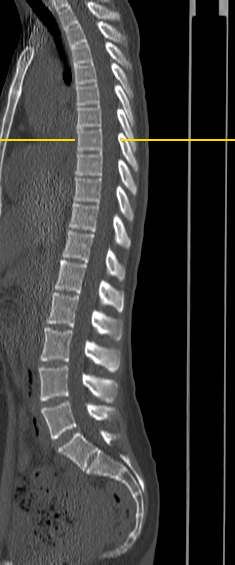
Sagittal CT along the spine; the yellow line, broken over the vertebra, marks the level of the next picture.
The line runs through the body of T8.
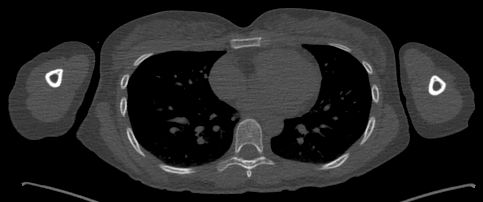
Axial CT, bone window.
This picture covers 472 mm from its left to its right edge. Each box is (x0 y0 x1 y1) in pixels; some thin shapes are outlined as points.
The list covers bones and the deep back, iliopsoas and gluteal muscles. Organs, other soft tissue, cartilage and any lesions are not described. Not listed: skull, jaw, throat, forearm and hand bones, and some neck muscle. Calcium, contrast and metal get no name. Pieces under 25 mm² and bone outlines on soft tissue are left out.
Labeled structures:
T8 vertebra: (234 119 263 153) and (216 156 275 170)
Left 4th rib: (330 43 350 51)
Left 5th rib: (362 62 372 73)
Left 6th rib: (371 85 378 102)
Left 7th rib: (361 117 373 144)
Left 8th rib: (317 154 347 168)
Right 4th rib: (133 54 150 65)
Right 5th rib: (120 75 129 88)
Right 6th rib: (120 99 126 116)
Right 7th rib: (127 128 144 156)
Right 8th rib: (160 165 195 173)
Sternum: (231 37 261 48)
Left humerus: (428 75 446 95)
Right humerus: (45 68 63 87)
Left deep back muscles: (254 166 296 182)
Right deep back muscles: (210 166 244 182)